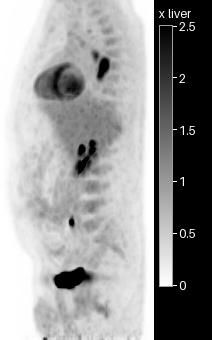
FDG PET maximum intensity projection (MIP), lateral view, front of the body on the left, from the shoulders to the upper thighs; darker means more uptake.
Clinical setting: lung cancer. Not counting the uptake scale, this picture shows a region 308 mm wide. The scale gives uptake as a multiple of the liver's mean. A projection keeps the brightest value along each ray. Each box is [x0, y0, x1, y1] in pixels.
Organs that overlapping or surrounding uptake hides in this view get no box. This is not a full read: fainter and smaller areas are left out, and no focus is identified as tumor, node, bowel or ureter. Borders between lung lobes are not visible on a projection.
| Structure | Location | Uptake |
|---|---|---|
| heart | [33, 57, 97, 105] | peak over 2.5 x liver, where the scale ends |
| liver | [34, 84, 124, 170] | projected value about 1.1 x the liver's mean |
| urinary bladder | [52, 267, 93, 290] | peak over 2.5 x liver, where the scale ends |
| kidney region | [67, 132, 105, 190] | peak over 2.5 x liver, where the scale ends |
There is a focus of increased uptake at the level of the chest (peak over 2.5 x liver, where the scale ends), at [95, 57, 110, 80]. A focus of increased uptake lies at the level of the chest, at [91, 49, 100, 63]; peak uptake 2.3 times the liver's mean.
Further increased uptake at [68, 217, 74, 225] (peak over 2.5 x liver, where the scale ends) lies outside the named organs, though on this projection it may overlap them.